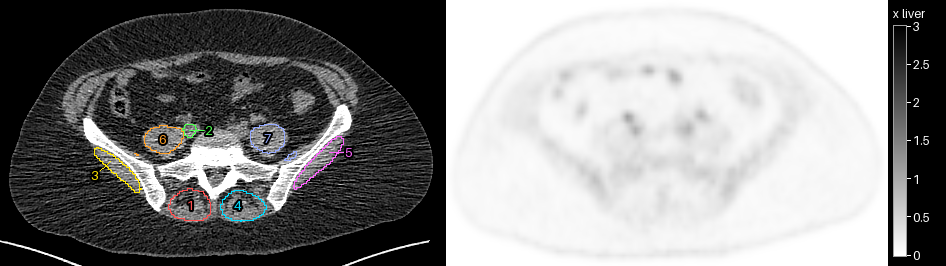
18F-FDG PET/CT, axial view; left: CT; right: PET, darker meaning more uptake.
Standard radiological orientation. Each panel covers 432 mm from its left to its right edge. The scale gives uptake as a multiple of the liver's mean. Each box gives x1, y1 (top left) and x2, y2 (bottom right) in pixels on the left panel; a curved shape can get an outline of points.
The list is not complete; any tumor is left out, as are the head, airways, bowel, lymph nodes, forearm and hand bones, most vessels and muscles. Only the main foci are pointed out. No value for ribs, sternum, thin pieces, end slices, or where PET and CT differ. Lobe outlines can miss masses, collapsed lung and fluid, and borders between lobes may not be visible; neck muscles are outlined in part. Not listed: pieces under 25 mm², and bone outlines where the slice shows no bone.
Pelvic level.
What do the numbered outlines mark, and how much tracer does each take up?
1: right deep back muscles, mean uptake 0.2 times the liver's
2: right iliac vein
3: right gluteus medius, mean uptake 0.2 times the liver's
4: left deep back muscles, mean uptake 0.2 times the liver's
5: left gluteus medius, mean uptake 0.3 times the liver's
6: right psoas, mean uptake 0.3 times the liver's
7: left psoas and iliacus, mean uptake 0.3 times the liver's
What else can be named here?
Left iliac artery: x1=250 y1=114 x2=256 y2=123
Right iliac artery: x1=182 y1=114 x2=192 y2=123
Left iliac vein: x1=228 y1=124 x2=249 y2=138
Left ilium: outline 339,104 346,105 349,110 350,126 331,138 296,173 286,200 274,210 267,198 271,185 279,177 280,167 300,158 316,144 330,126; mean uptake 0.4 times the liver's
Right ilium: outline 85,116 89,116 120,150 152,165 153,175 166,195 159,210 148,203 144,187 126,163 88,140 83,132; mean uptake 0.5 times the liver's
Sacrum: x1=157 y1=145 x2=276 y2=198; mean uptake 0.4 times the liver's